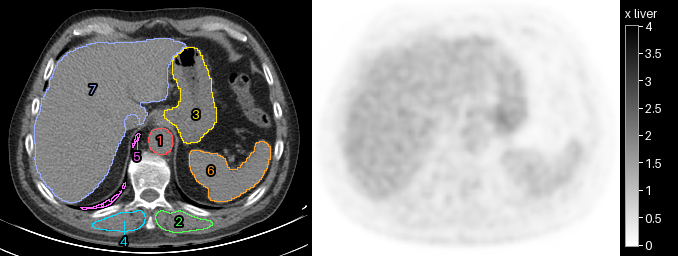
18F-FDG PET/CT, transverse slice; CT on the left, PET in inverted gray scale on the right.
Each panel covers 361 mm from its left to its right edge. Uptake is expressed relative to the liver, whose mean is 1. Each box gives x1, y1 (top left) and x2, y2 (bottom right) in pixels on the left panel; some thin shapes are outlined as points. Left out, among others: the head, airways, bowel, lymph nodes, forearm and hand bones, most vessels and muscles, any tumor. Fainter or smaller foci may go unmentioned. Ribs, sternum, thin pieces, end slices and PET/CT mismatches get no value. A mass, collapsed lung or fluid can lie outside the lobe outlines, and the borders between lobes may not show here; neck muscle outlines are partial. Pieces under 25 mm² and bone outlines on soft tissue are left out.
Lower chest and upper abdomen.
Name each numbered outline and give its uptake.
1: aorta, mean uptake 0.8 times the liver's
2: left deep back muscles, mean uptake 0.4 times the liver's
3: stomach, mean uptake 1.0 times the liver's
4: right deep back muscles, mean uptake 0.5 times the liver's
5: right lower lobe
6: spleen, mean uptake 0.8 times the liver's
7: liver, here 1.0 times the whole liver's mean
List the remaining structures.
Left lower lobe: x1=181 y1=192 x2=199 y2=205
Inferior vena cava: x1=125 y1=115 x2=138 y2=128
Vertebrae (parts of two levels): x1=124 y1=159 x2=171 y2=210 and x1=147 y1=218 x2=153 y2=228; mean uptake 0.6 times the liver's
Right ribs: x1=44 y1=60 x2=52 y2=79 and x1=32 y1=99 x2=38 y2=114 and x1=26 y1=135 x2=32 y2=154 and x1=38 y1=183 x2=56 y2=203 and x1=93 y1=206 x2=118 y2=216
Left ribs: x1=263 y1=65 x2=272 y2=84 and x1=274 y1=103 x2=281 y2=118 and x1=275 y1=142 x2=282 y2=158 and x1=245 y1=188 x2=263 y2=205 and x1=183 y1=205 x2=208 y2=215